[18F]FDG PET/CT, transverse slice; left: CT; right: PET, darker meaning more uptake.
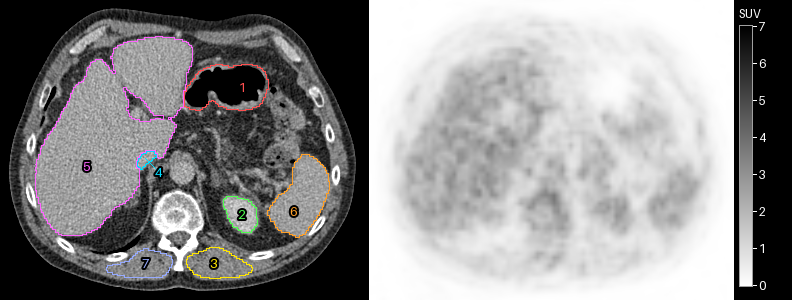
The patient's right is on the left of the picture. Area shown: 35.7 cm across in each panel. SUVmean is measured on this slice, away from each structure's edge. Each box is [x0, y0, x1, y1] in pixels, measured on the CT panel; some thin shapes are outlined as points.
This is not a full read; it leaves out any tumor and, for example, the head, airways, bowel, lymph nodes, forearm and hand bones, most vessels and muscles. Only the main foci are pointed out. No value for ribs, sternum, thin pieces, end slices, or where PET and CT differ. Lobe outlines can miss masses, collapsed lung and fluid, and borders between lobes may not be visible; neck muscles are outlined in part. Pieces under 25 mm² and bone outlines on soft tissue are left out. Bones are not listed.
Abdomen.
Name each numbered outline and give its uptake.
1: stomach, SUVmean about 0.4
2: left kidney, SUVmean about 2.2
3: left deep back muscles, SUVmean about 0.9
4: inferior vena cava
5: liver, SUVmean about 2.1
6: spleen, SUVmean about 2.0
7: right deep back muscles, SUVmean about 1.0
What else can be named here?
Left adrenal gland: [210, 168, 225, 187]
Right adrenal gland: [130, 187, 140, 204]
Right lower lobe: [126, 239, 137, 247]
Aorta: [170, 161, 194, 184]; SUVmean about 1.9
Portal and splenic vein: [130, 107, 142, 118]